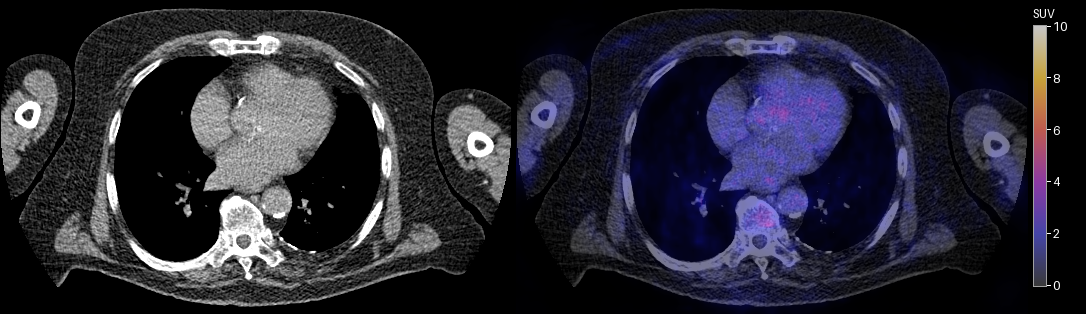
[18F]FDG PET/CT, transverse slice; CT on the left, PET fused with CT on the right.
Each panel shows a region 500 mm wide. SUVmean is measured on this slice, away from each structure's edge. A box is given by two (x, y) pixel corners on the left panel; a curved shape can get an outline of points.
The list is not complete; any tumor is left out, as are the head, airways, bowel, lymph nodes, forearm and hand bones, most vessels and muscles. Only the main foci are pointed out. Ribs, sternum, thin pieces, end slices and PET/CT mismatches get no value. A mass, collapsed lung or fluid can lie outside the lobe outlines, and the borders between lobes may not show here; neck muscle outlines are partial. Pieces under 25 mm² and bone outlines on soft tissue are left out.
Chest.
Left lower lobe (280, 148)-(377, 250): SUVmean 0.6. Right lower lobe (115, 153)-(225, 260): SUVmean 0.7. Right middle lobe, (115, 58)-(230, 158), SUVmean 0.4. The left upper lobe is at (308, 90)-(377, 166), SUVmean 0.4. Myocardium, outline (304, 76) (316, 78) (327, 88) (333, 102) (333, 121) (316, 152) (297, 160) (294, 154) (308, 144) (320, 124) (321, 104) (317, 94) (308, 87) (300, 87) (279, 112) (266, 113) (261, 107) (292, 79), SUVmean 1.7. Left atrium (218, 136)-(293, 184): SUVmean 1.7. Right atrium (189, 87)-(231, 149): SUVmean 1.6. Left ventricle, (257, 88)-(320, 153), SUVmean 2.0. Right ventricle, (229, 64)-(294, 104), SUVmean 1.6. Aorta (261, 187)-(291, 217) and (232, 111)-(245, 129): SUVmean 2.0. Left deep back muscles, (252, 261)-(294, 280), SUVmean 0.5. Right deep back muscles (197, 261)-(240, 281): SUVmean 0.6. Left humerus (468, 131)-(493, 156): SUVmean 0.8. Right humerus (15, 101)-(39, 127): SUVmean 1.2. The sternum is at (230, 37)-(263, 53). The vertebrae (parts of two levels) are at (211, 196)-(279, 266) and (238, 258)-(251, 270), SUVmean 2.0. The right ribs are at (132, 61)-(159, 84) and (109, 113)-(119, 143) and (107, 174)-(117, 212) and outline (220, 234) (223, 236) (222, 244) (209, 262) (180, 270) (151, 266) (131, 244) (160, 261) (187, 262) (207, 253). Left ribs at (335, 62)-(364, 86) and (372, 104)-(384, 129) and (381, 148)-(390, 177) and (351, 202)-(380, 247) and (265, 231)-(272, 243).